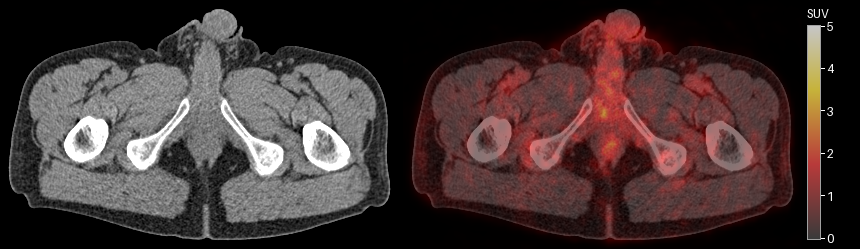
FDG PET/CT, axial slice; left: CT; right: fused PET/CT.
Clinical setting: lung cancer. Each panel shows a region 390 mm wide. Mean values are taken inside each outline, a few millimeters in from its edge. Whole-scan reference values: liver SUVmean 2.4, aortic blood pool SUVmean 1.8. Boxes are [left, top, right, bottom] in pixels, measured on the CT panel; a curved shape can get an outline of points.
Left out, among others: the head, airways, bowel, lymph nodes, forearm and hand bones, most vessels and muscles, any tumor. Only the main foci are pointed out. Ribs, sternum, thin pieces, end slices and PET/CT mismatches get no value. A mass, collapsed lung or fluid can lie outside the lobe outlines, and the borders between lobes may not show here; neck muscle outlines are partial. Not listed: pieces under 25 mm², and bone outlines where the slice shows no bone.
The slice passes through the pelvis.
The left gluteus maximus is at [224, 171, 363, 221], mean SUV 0.5. The right gluteus maximus is at [46, 165, 185, 215], mean SUV 0.5. Left iliopsoas muscle [300, 97, 322, 118]: mean SUV 0.7. Right iliopsoas muscle: [90, 96, 103, 109]. Left ischiopubic ramus and ischium, outline 223,99 250,136 282,148 282,161 273,172 261,175 255,169 254,157 221,112, mean SUV 1.0. Right ischiopubic ramus and ischium, outline 184,99 188,100 188,110 160,143 154,161 145,169 135,166 127,155 129,142 145,139 162,130, mean SUV 0.9. The left femur is at [303, 121, 349, 170], mean SUV 0.5. Right femur, [64, 116, 108, 162], mean SUV 0.5.